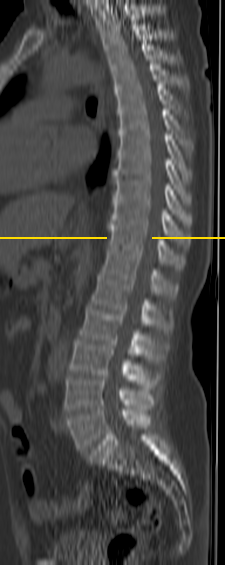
Sagittal CT along the spine; the yellow line, broken over the vertebra, marks the level of the next picture.
The slice is at T11.
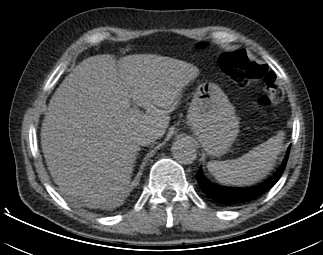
Axial CT, soft-tissue window.
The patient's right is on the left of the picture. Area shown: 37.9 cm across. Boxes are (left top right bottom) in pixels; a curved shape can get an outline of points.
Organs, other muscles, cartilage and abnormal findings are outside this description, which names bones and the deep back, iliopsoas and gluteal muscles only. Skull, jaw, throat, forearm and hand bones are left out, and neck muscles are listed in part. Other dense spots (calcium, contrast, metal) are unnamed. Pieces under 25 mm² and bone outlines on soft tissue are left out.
| Structure | Location |
|---|---|
| part of T10 | (166 208 171 226) |
| T11 vertebra | (149 159 187 206) |
| left 7th rib | (268 59 285 78) |
| left 8th rib | (292 120 298 143) |
| left 9th rib | (264 177 284 201) |
| left 10th rib | (217 212 237 219) |
| left 11th rib | (187 186 204 207) |
| right 7th rib | (45 66 63 89) |
| right 8th rib | (29 128 36 156) |
| right 9th rib | (47 186 69 210) |
| right 10th rib | (99 216 121 224) |
| right 11th rib | (135 188 149 209) |
| left deep back muscles | (173 207 216 228) |
| right deep back muscles | (122 208 165 230) |